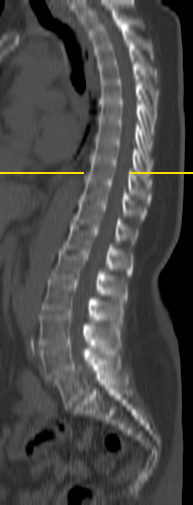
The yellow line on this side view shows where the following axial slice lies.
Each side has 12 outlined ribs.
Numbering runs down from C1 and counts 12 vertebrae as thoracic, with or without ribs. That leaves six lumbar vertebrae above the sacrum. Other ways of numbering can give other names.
The line crosses the T10 vertebral body.
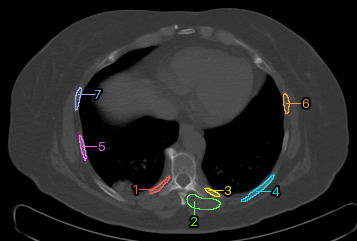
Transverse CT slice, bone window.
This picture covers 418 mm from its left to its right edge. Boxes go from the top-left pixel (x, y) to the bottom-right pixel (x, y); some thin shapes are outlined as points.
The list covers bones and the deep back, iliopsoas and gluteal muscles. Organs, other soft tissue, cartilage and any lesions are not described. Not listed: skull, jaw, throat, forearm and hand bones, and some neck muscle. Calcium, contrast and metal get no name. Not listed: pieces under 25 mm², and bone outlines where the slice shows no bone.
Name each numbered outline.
1: right 10th rib
2: left deep back muscles
3: left 10th rib
4: left 9th rib
5: right 8th rib
6: left 7th rib
7: right 7th rib
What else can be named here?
Part of T9: (178, 191) to (186, 204)
T10 vertebra: (159, 153) to (206, 196)
Left 6th rib: (257, 61) to (270, 72)
Left 8th rib: (282, 132) to (287, 152)
Right 6th rib: (98, 54) to (114, 68)
Right 9th rib: (97, 181) to (124, 201)
Sternum: (178, 29) to (194, 33)
Right deep back muscles: (142, 193) to (178, 208)